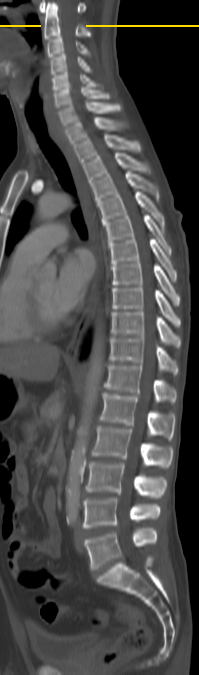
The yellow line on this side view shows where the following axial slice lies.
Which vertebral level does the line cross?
Level: C2.
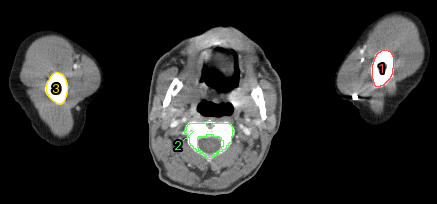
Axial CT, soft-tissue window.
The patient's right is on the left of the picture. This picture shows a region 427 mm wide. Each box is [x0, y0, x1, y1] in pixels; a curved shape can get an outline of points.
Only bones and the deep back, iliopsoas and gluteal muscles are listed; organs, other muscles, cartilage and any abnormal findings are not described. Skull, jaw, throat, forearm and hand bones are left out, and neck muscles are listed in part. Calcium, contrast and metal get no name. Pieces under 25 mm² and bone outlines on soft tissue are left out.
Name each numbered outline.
1: left humerus
2: C2 vertebra
3: right humerus